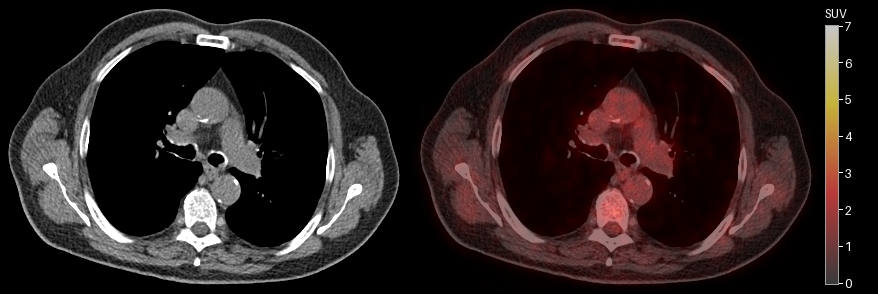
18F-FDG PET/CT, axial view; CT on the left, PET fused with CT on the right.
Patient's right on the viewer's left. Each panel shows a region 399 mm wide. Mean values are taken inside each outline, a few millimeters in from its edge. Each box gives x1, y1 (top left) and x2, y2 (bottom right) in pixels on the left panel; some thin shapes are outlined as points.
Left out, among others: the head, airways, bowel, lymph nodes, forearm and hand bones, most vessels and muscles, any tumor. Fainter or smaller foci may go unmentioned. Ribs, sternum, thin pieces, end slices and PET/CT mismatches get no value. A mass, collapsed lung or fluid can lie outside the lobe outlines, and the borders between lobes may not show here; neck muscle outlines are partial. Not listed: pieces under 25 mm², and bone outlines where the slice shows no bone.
Thoracic level.
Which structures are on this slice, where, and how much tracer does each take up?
Left lower lobe x1=227 y1=168 x2=323 y2=246: SUVmean 0.4. The right lower lobe is at x1=91 y1=161 x2=201 y2=235, SUVmean 0.3. Left upper lobe, x1=222 y1=51 x2=326 y2=183, SUVmean 0.4. The right upper lobe is at x1=88 y1=42 x2=223 y2=175, SUVmean 0.3. Aorta, x1=191 y1=88 x2=229 y2=123 and x1=211 y1=174 x2=239 y2=206, SUVmean 1.5. Pulmonary artery, x1=220 y1=119 x2=259 y2=173 and x1=173 y1=134 x2=192 y2=143, SUVmean 1.5. Left deep back muscles x1=204 y1=247 x2=239 y2=266: SUVmean 0.8. Right deep back muscles, x1=154 y1=242 x2=193 y2=263, SUVmean 0.8. The left scapula is at outline 354,184 361,186 360,192 345,203 339,215 328,227 318,232 318,228 327,224 341,209 348,189. Right scapula: outline 48,163 55,165 67,197 87,217 88,223 68,202 59,183 44,170 44,165. Sternum at x1=196 y1=34 x2=228 y2=48. The vertebrae (parts of two levels) are at x1=184 y1=190 x2=216 y2=230 and x1=174 y1=230 x2=221 y2=249 and x1=194 y1=258 x2=199 y2=264, SUVmean 1.9. The right ribs are at x1=96 y1=48 x2=129 y2=81 and x1=80 y1=121 x2=89 y2=156 and outline 87,194 107,223 132,241 116,240 99,226 88,206. Left ribs: x1=293 y1=65 x2=321 y2=92 and x1=325 y1=148 x2=333 y2=183 and outline 319,214 320,217 312,232 298,246 289,252 277,255 276,253 284,250 297,234.